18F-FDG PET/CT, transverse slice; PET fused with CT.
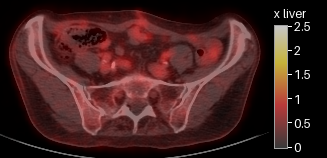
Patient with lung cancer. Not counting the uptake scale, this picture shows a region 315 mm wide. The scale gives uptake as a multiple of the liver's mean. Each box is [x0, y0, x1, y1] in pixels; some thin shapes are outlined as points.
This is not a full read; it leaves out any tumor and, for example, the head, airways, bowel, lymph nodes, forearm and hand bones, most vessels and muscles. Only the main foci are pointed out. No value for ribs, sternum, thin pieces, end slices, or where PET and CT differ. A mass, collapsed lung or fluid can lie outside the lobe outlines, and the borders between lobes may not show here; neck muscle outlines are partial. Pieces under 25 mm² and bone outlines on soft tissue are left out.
Pelvis.
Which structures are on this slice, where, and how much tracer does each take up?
Left iliac artery: [159, 53, 170, 60]. The right iliac artery is at [101, 54, 110, 64]. Left iliac vein: [149, 63, 167, 77]. Right iliac vein at [101, 64, 110, 73]. Left deep back muscles [140, 119, 166, 135]: mean uptake 0.3 times the liver's. The right deep back muscles are at [103, 119, 130, 136], mean uptake 0.3 times the liver's. The left gluteus maximus is at [190, 117, 205, 126]. The right gluteus maximus is at [55, 117, 79, 131]. The left gluteus medius is at outline 248,53 252,55 249,68 206,113 193,115 193,107 203,89, mean uptake 0.3 times the liver's. Right gluteus medius outline 19,54 25,55 64,89 77,108 78,115 75,119 64,117 51,107 22,67: mean uptake 0.3 times the liver's. Left psoas, [168, 46, 191, 70], mean uptake 0.3 times the liver's. The left iliacus is at [187, 67, 215, 80]. Right psoas, [76, 51, 100, 71], mean uptake 0.3 times the liver's. Right iliacus at [53, 63, 83, 82]. Left ilium outline 233,20 241,23 249,34 244,41 243,51 232,65 199,89 188,111 184,128 175,132 169,123 170,113 186,93 186,84 207,76 229,58: mean uptake 0.4 times the liver's. Right ilium outline 38,16 42,17 41,42 46,59 57,71 82,87 89,103 101,115 100,128 95,134 83,127 70,89 58,77 39,65 31,55 25,25: mean uptake 0.5 times the liver's. Sacrum [84, 75, 185, 130]: mean uptake 0.5 times the liver's.